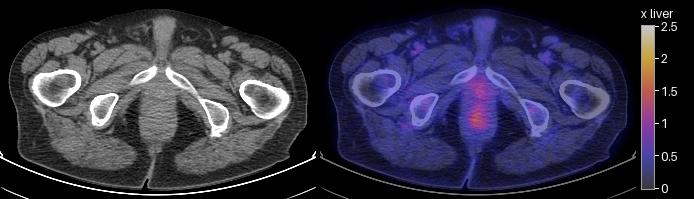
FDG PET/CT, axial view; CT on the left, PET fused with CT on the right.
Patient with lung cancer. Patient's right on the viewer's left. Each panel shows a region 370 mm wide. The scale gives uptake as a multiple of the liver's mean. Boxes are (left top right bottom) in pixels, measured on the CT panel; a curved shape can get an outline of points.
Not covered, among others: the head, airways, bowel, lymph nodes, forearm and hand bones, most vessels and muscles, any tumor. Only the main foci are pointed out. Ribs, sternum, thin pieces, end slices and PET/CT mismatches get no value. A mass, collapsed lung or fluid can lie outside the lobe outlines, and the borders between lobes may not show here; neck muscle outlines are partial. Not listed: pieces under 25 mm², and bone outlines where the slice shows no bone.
Pelvic level.
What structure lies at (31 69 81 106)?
Right femur, mean uptake 0.4 times the liver's.
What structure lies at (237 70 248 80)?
Left iliopsoas.
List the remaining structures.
Right gluteus maximus: (44 114 134 168); mean uptake 0.3 times the liver's
Right iliopsoas: (69 56 85 69)
Left gluteus maximus: (177 126 274 173); mean uptake 0.3 times the liver's
Right pubic bone: (131 66 156 84)
Left ischium and pubic bone: outline 168,66 190,83 198,97 226,108 228,120 226,128 219,136 211,135 211,124 196,96 177,87 166,75 165,69; mean uptake 0.5 times the liver's
Left femur: (239 79 288 118); mean uptake 0.3 times the liver's
Right ischium: (90 93 117 126); mean uptake 0.6 times the liver's